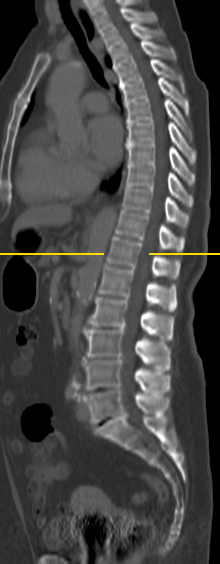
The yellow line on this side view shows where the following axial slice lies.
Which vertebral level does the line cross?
The line runs through the body of T12.
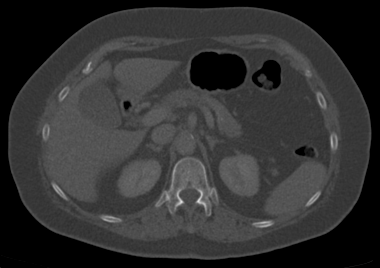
Axial CT, bone window.
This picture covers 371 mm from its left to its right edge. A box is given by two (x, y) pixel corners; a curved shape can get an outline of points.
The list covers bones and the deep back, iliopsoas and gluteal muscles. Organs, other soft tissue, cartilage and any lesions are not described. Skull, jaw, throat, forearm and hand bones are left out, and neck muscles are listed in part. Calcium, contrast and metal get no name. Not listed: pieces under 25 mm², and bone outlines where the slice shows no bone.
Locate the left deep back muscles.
At (197, 211)-(249, 239).
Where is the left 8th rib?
At (317, 92)-(326, 108).
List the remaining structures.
Right 8th rib: (59, 88)-(69, 100)
T12 vertebra: (168, 157)-(210, 216)
Right deep back muscles: (125, 211)-(184, 237)
Left 10th rib: (305, 192)-(319, 205)
Left 9th rib: (331, 134)-(336, 151)
Left 11th rib: (253, 222)-(272, 227)
Right 12th rib: (155, 192)-(167, 206)
Left 12th rib: (211, 189)-(217, 201)
Right 10th rib: (53, 183)-(67, 199)
Right 11th rib: (100, 215)-(121, 222)
Right 7th rib: (83, 61)-(90, 73)
Right 9th rib: (42, 125)-(49, 140)